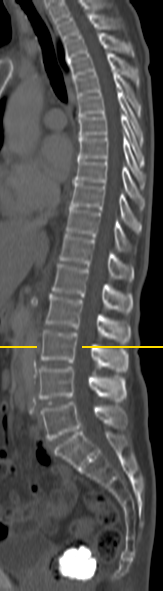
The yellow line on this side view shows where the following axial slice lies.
The line runs through the body of L3.
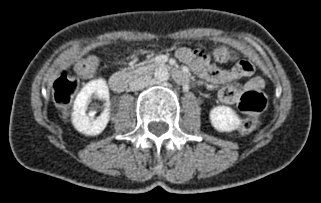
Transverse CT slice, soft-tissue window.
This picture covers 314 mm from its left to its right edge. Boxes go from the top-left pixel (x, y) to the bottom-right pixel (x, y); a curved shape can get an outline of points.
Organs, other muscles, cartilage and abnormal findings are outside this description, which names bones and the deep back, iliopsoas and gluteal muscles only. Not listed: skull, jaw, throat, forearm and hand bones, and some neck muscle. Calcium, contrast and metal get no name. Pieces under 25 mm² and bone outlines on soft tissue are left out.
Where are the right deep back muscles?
At (83, 144) to (153, 179).
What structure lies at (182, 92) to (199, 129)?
Left psoas.
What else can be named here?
L3 vertebra: outline (156, 86) (175, 93) (179, 107) (178, 128) (186, 135) (201, 139) (186, 139) (179, 148) (170, 137) (166, 137) (161, 141) (158, 153) (156, 141) (150, 137) (145, 137) (138, 145) (130, 139) (117, 139) (117, 135) (136, 128) (139, 95)
Left deep back muscles: (165, 143) to (232, 180)
Part of L2: (142, 141) to (147, 146)
Right psoas: (116, 95) to (132, 129)